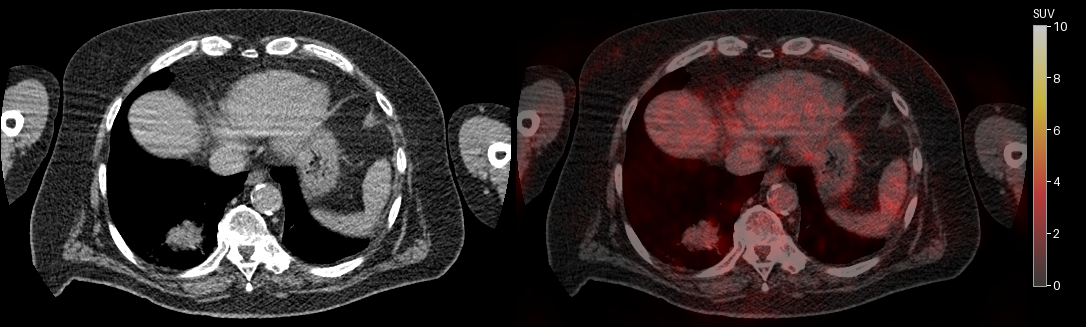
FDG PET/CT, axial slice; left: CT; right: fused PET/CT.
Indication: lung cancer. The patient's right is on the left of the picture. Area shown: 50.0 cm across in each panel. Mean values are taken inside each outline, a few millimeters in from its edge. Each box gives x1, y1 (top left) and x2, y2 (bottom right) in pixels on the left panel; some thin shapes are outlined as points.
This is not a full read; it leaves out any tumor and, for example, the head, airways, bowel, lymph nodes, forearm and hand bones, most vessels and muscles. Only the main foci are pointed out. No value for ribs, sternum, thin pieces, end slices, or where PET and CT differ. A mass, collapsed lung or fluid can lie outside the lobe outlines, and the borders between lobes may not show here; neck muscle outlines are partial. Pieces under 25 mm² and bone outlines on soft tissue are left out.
Lower chest and upper abdomen.
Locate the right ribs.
At x1=151 y1=61 x2=159 y2=71 and x1=106 y1=100 x2=120 y2=130 and x1=100 y1=164 x2=105 y2=194 and x1=111 y1=226 x2=136 y2=263 and outline 218,238 228,247 215,267 205,273 184,276 215,252.
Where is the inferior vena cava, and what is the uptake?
At x1=209 y1=147 x2=245 y2=174; SUVmean 1.4.
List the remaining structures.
Vertebrae (parts of three levels): x1=218 y1=206 x2=282 y2=273 and x1=231 y1=258 x2=260 y2=279 and x1=246 y1=283 x2=251 y2=290; SUVmean 1.6
Right deep back muscles: x1=189 y1=268 x2=242 y2=291; SUVmean 0.6
Left lower lobe: outline 281,169 296,172 303,202 320,226 343,237 367,238 367,245 331,262 312,262 289,250 283,240 286,220 283,189 271,174; SUVmean 0.5
Spleen: x1=314 y1=160 x2=390 y2=233; SUVmean 1.8
Aorta: x1=251 y1=183 x2=282 y2=213; SUVmean 1.6
Right middle lobe: outline 163,69 171,74 166,86 138,94 126,110 120,111 127,97 146,78
Myocardium: x1=271 y1=81 x2=330 y2=156; SUVmean 1.4
Right lower lobe: x1=107 y1=111 x2=245 y2=268; SUVmean 0.7
Left humerus: x1=488 y1=142 x2=510 y2=167; SUVmean 0.7
Right humerus: x1=1 y1=110 x2=23 y2=136; SUVmean 0.6
Left deep back muscles: x1=254 y1=269 x2=300 y2=291; SUVmean 0.6
Liver: x1=129 y1=92 x2=197 y2=156; SUVmean 1.7
Right atrium: x1=211 y1=118 x2=242 y2=146
Right ventricle: x1=223 y1=69 x2=310 y2=136; SUVmean 1.6
Left ribs: x1=332 y1=52 x2=353 y2=70 and x1=377 y1=92 x2=391 y2=114 and x1=397 y1=149 x2=405 y2=173 and x1=389 y1=198 x2=399 y2=227 and x1=268 y1=238 x2=293 y2=268 and x1=309 y1=258 x2=359 y2=276
Sternum: x1=244 y1=50 x2=256 y2=56
Stomach: x1=300 y1=131 x2=337 y2=197; SUVmean 0.7